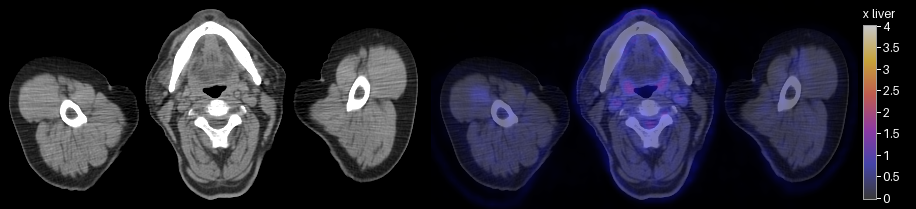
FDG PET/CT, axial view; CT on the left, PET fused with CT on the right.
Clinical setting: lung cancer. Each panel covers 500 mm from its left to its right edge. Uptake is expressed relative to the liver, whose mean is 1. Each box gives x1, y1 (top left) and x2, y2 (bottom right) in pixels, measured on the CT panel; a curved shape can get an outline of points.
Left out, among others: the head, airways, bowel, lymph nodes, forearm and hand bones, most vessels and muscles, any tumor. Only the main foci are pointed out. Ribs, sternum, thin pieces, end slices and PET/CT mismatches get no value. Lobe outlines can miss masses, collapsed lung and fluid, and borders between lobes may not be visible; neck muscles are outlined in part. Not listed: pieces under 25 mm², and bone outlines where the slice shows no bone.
Level of the upper cervical spine.
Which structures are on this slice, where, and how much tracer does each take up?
Structures:
Left humerus: x1=347 y1=77 x2=369 y2=110; mean uptake 0.3 times the liver's
Right humerus: x1=60 y1=100 x2=85 y2=126; mean uptake 0.5 times the liver's
Cervical vertebrae (parts of two levels): x1=210 y1=100 x2=223 y2=114 and x1=220 y1=102 x2=227 y2=113 and x1=196 y1=117 x2=240 y2=147